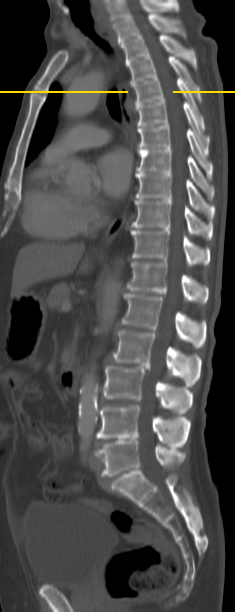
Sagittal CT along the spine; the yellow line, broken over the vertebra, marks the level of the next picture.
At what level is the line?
Level: T5.
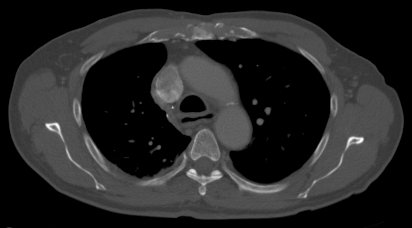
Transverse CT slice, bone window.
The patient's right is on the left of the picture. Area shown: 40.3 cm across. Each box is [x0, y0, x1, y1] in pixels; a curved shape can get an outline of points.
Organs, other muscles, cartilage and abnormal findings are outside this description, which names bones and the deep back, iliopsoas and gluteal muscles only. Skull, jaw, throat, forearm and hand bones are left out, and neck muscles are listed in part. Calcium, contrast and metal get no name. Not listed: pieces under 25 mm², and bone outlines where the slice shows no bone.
[{"structure": "part of T4", "location": "[198, 186, 205, 194]"}, {"structure": "T5 vertebra", "location": "[190, 128, 219, 160] and [186, 172, 222, 186]"}, {"structure": "part of T6", "location": "[212, 170, 219, 174]"}, {"structure": "left 3rd rib", "location": "[298, 48, 323, 74]"}, {"structure": "left 4th rib", "location": "[330, 95, 337, 115]"}, {"structure": "left 5th rib", "location": "[310, 133, 328, 164]"}, {"structure": "left 6th rib", "location": "outline 222,160 230,171 246,182 256,185 285,184 285,186 274,192 241,189 223,169"}, {"structure": "right 2nd rib", "location": "[138, 33, 157, 43]"}, {"structure": "right 3rd rib", "location": "[79, 53, 102, 74]"}, {"structure": "right 4th rib", "location": "[73, 99, 80, 124]"}, {"structure": "right 5th rib", "location": "[84, 136, 109, 172]"}, {"structure": "right 6th rib", "location": "[143, 156, 187, 184]"}, {"structure": "sternum", "location": "[185, 23, 225, 40]"}, {"structure": "left scapula", "location": "outline 352,135 361,136 362,142 351,145 344,153 340,165 318,180 305,197 299,197 298,195 305,191 314,180 325,175 338,164 346,142"}, {"structure": "right scapula", "location": "outline 48,122 59,124 72,159 90,172 104,189 96,188 92,177 68,158 60,137 45,126"}, {"structure": "left deep back muscles", "location": "[209, 181, 240, 201]"}, {"structure": "right deep back muscles", "location": "[166, 178, 197, 198]"}]